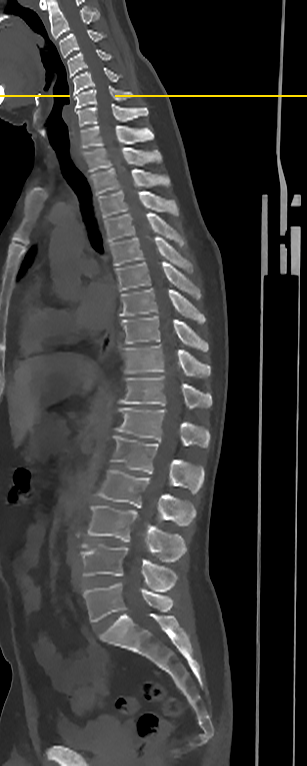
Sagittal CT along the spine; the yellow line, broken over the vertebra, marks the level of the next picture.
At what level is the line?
The line crosses the C6 vertebral body.
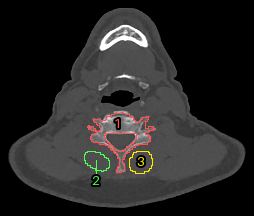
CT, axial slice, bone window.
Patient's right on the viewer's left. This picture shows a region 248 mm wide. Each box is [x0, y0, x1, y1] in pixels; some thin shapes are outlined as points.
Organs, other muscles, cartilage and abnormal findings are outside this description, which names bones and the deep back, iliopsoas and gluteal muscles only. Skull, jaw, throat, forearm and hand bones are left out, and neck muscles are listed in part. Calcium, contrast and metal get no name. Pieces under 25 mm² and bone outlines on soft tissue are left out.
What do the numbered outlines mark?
1: C6 vertebra
2: right deep back muscles (part)
3: left deep back muscles (part)